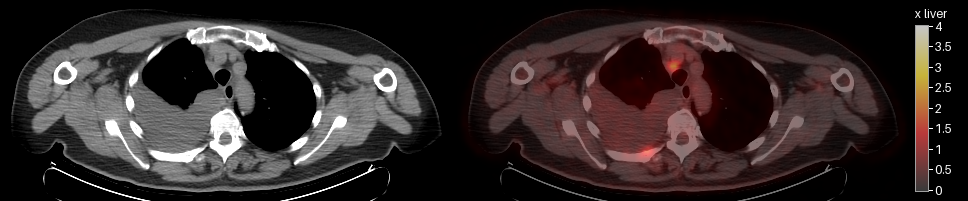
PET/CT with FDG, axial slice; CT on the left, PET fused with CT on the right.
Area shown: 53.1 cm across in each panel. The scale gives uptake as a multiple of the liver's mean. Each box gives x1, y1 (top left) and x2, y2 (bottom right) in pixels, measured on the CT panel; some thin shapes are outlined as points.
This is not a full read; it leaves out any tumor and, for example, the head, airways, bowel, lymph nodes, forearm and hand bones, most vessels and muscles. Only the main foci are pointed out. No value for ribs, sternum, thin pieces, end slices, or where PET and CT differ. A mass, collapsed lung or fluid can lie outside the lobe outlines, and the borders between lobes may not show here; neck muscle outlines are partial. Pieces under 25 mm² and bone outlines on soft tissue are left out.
Thoracic level.
Left upper lobe x1=242 y1=51 x2=315 y2=150: mean uptake 0.2 times the liver's. Right upper lobe x1=143 y1=42 x2=214 y2=94: mean uptake 0.3 times the liver's. Aorta: x1=238 y1=80 x2=254 y2=110. Left deep back muscles, x1=228 y1=150 x2=255 y2=170, mean uptake 0.3 times the liver's. Right deep back muscles x1=194 y1=152 x2=221 y2=171: mean uptake 0.5 times the liver's. The left humerus is at x1=374 y1=68 x2=396 y2=91, mean uptake 0.3 times the liver's. Right humerus x1=54 y1=61 x2=76 y2=84: mean uptake 0.4 times the liver's. The left scapula is at outline 338,116 345,118 344,124 334,128 311,154 303,160 296,162 298,158 310,152 324,139. Right scapula at outline 111,119 115,121 130,150 147,164 147,167 139,163 117,135 108,131 106,122. Sternum at x1=203 y1=25 x2=248 y2=42. The vertebrae (parts of two levels) are at x1=213 y1=110 x2=238 y2=126 and x1=210 y1=123 x2=242 y2=161. Right ribs: x1=147 y1=46 x2=160 y2=61 and x1=129 y1=71 x2=137 y2=86 and x1=126 y1=96 x2=133 y2=111 and x1=130 y1=121 x2=142 y2=137 and x1=150 y1=146 x2=204 y2=161. Left ribs at x1=262 y1=40 x2=277 y2=51 and x1=295 y1=60 x2=308 y2=74 and x1=314 y1=84 x2=320 y2=97 and x1=312 y1=111 x2=320 y2=126 and x1=239 y1=128 x2=244 y2=137 and x1=290 y1=137 x2=306 y2=150.
Focal uptake in the chest, near the midline, at x1=211 y1=61 x2=222 y2=70: peak uptake 2.2 times the liver's mean.